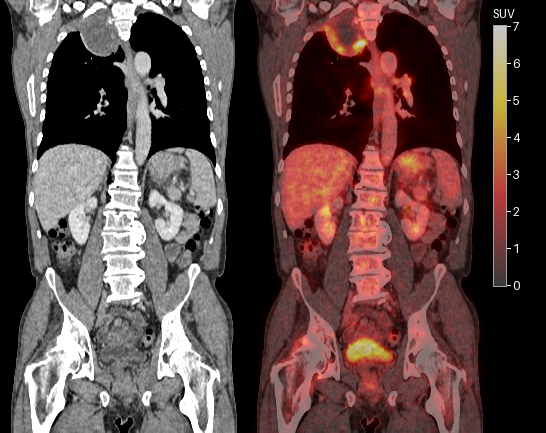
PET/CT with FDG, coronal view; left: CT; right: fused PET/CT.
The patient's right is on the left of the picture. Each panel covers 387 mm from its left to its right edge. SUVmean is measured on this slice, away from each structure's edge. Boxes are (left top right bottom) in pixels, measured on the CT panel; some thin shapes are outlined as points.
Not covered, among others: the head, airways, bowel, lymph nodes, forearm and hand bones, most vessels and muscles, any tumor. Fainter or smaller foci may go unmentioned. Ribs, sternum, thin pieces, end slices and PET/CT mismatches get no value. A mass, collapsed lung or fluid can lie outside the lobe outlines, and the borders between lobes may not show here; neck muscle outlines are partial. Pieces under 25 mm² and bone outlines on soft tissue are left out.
The plane lies in the middle of the trunk.
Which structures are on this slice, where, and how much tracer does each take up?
Right adrenal gland at (97 178 102 188). Urinary bladder, (100 343 144 361), peak SUV 6.4 in this picture. The left kidney is at (148 189 183 239), SUVmean 2.4, similar to the liver. The right kidney is at (68 197 96 245), SUVmean 2.9, similar to the liver. Liver, (34 144 108 230), SUVmean 2.7. Left lower lobe (147 82 213 162) and (150 71 157 76): SUVmean 0.6, well below the liver. Right lower lobe (37 69 126 162): SUVmean 0.5, well below the liver. The left upper lobe is at (130 13 202 89), SUVmean 0.5, well below the liver. Right upper lobe, (46 32 122 96), SUVmean 0.5, well below the liver. Spleen, (167 146 215 207) and (167 186 180 200), SUVmean 2.0, below the liver. Aorta (135 92 150 164) and (134 52 150 76): SUVmean 1.9, below the liver. Left iliac vein: (141 294 147 305). The right iliac vein is at (95 292 105 325), SUVmean 1.7, below the liver. Portal and splenic vein at (181 184 184 190) and (189 191 192 194). The pulmonary artery is at (153 79 166 102), SUVmean 2.5, similar to the liver. Left gluteus medius (189 274 225 361): SUVmean 0.8. Right gluteus medius, (20 279 50 363), SUVmean 0.7. Left gluteus minimus, outline 183,313 189,313 188,323 201,346 207,352 210,361 205,361 202,354 191,344 184,327, SUVmean 0.8. Right gluteus minimus outline 54,304 61,311 63,325 53,342 33,359 33,354 40,346 50,325: SUVmean 0.9. Left iliopsoas, outline 143,210 145,210 152,223 152,228 157,236 165,262 164,290 169,290 172,281 178,274 185,274 185,280 187,281 185,290 164,314 159,314 158,312 155,296 147,286 146,270 142,263 146,250 147,235 146,227 141,220, SUVmean 0.7. The right iliopsoas is at (56 212 103 325), SUVmean 0.7. Left ilium and acetabulum outline 193,262 197,264 199,271 184,303 179,309 179,321 185,338 190,345 190,350 174,351 165,355 163,361 173,369 173,374 171,376 166,374 158,378 158,356 162,340 161,322 164,315 171,311 188,291 188,270: SUVmean 1.3. Left inferior pubic (ischiopubic) ramus and ischium (141 392 150 404): SUVmean 1.3. Right ilium and acetabulum, outline 47,268 52,268 53,270 58,297 83,324 88,334 92,364 91,380 87,376 78,376 84,363 80,355 73,350 57,348 57,337 62,333 62,326 64,325 64,311 47,282 45,276, SUVmean 1.3. Right inferior pubic (ischiopubic) ramus: (100 392 108 406). Left clavicle at (162 0 169 5). The right clavicle is at (74 2 83 10). Left femur, (169 349 218 432), SUVmean 1.0. The right femur is at (24 345 79 432), SUVmean 1.1. Left humerus, (186 0 213 10), SUVmean 0.5. Right humerus, (29 0 57 18), SUVmean 0.7. The left scapula is at (194 9 207 18) and (174 0 180 5) and (219 82 220 89), SUVmean 0.9. The right scapula is at (27 75 34 115) and (38 19 49 25) and (64 4 69 10), SUVmean 1.2. Vertebrae (parts of 10 levels), (106 0 110 3) and (112 0 146 20) and (115 21 130 35) and (122 36 128 40) and (116 152 135 168) and (111 171 138 188) and (108 191 140 209) and (104 210 135 230) and (102 232 135 252) and (103 255 136 275) and (105 276 140 299), SUVmean 2.5. The right ribs are at (83 2 100 16) and (57 34 65 40) and (47 54 52 61) and (43 69 47 76) and (41 82 44 91) and (41 94 44 102) and (40 111 44 121) and (37 133 41 143) and (32 159 36 171) and (29 191 32 203) and (37 231 40 235). Left ribs: (143 2 161 12) and (182 26 190 35) and (195 47 199 53) and (200 60 204 68) and (203 77 208 85) and (205 92 210 100) and (207 109 211 121) and (210 133 215 145) and (216 163 220 175) and (218 199 221 213).
On PET there is increased uptake at (75 206 82 215), in or next to the right kidney (peak SUV 4.7 in this picture).
Focal uptake in the chest, right of the midline, next to the right upper lobe, at (106 37 120 53): peak above SUV 7, the top of the scale. Focal uptake in the chest, right of the midline, next to the right upper lobe, at (83 32 97 51): peak SUV 5.3 in this picture. There is a focus of increased uptake in the lower chest or upper abdomen, left of the midline (peak SUV 4.6 in this picture), at (156 157 166 164). Focal uptake in the lower neck or upper chest, right of the midline, next to the right upper lobe, at (78 26 82 31): peak SUV 4.4 in this picture.